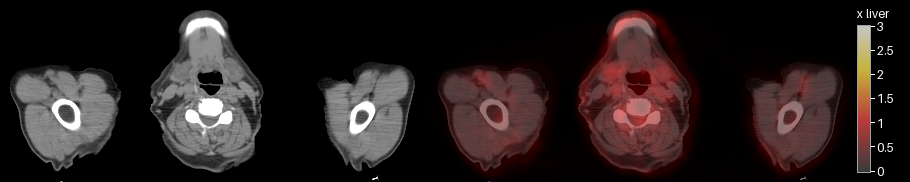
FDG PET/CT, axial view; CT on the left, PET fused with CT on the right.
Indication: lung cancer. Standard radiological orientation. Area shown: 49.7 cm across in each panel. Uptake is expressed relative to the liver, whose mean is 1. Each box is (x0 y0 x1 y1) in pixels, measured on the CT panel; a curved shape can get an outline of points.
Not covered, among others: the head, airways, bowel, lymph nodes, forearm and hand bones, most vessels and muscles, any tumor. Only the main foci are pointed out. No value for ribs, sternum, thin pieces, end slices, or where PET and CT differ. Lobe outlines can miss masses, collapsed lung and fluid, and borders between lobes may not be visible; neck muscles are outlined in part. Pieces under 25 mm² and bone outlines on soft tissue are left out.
The slice passes through the middle of the neck.
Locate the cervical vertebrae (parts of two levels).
At (200 98 218 114) and (209 102 221 114) and (199 106 204 113) and (185 110 205 126) and (208 111 231 127).
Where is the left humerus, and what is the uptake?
At (350 101 374 133); mean uptake 0.3 times the liver's.
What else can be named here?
Right humerus: (53 99 79 129); mean uptake 0.4 times the liver's